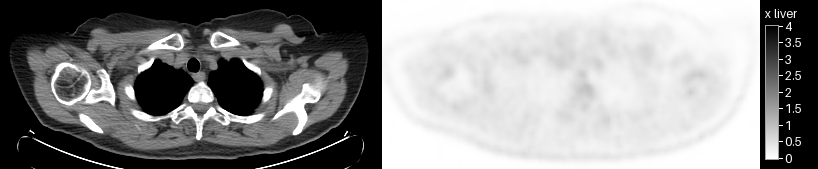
[18F]FDG PET/CT, axial view; CT on the left, PET in inverted gray scale on the right.
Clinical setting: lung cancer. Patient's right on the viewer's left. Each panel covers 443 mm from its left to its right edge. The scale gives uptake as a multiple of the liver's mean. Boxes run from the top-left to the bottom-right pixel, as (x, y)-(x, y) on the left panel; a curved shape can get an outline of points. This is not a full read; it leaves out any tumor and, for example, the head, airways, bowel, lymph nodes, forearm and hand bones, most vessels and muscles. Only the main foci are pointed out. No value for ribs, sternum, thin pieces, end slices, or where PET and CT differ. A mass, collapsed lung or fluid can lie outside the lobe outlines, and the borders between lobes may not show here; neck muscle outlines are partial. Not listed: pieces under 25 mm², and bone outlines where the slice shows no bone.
Level of the thoracic inlet.
[{"structure": "upper lobe of the left lung", "location": "(208, 59)-(261, 114)", "uptake": "about 0.2 x liver"}, {"structure": "upper lobe of the right lung", "location": "(135, 60)-(192, 114)", "uptake": "about 0.3 x liver"}, {"structure": "left paraspinal muscles", "location": "(204, 120)-(228, 138)", "uptake": "about 0.4 x liver"}, {"structure": "right paraspinal muscles", "location": "(171, 119)-(195, 138)", "uptake": "about 0.3 x liver"}, {"structure": "left clavicle", "location": "(211, 33)-(238, 46)"}, {"structure": "right clavicle", "location": "(148, 35)-(182, 50)"}, {"structure": "left humerus", "location": "(310, 81)-(322, 93)"}, {"structure": "right humerus", "location": "(52, 62)-(90, 104)", "uptake": "about 0.3 x liver"}, {"structure": "left scapula", "location": "outline (308, 83) (320, 92) (320, 96) (316, 101) (304, 105) (307, 120) (302, 129) (294, 133) (298, 123) (297, 115) (291, 111) (276, 115)", "uptake": "about 0.5 x liver"}, {"structure": "right scapula", "location": "(84, 72)-(114, 102) and (79, 114)-(101, 131)", "uptake": "about 0.5 x liver"}, {"structure": "vertebrae (parts of two levels)", "location": "(188, 83)-(212, 101) and (173, 107)-(195, 123) and (205, 108)-(228, 124) and (194, 117)-(206, 139)", "uptake": "about 0.8 x liver"}, {"structure": "right ribs", "location": "(138, 59)-(152, 72) and (126, 87)-(134, 99) and outline (184, 103) (183, 107) (172, 116) (157, 120) (145, 120) (133, 113) (133, 111) (138, 111) (153, 117) (166, 116)"}, {"structure": "left ribs", "location": "(242, 58)-(259, 74) and (262, 88)-(271, 101) and outline (217, 105) (236, 116) (260, 114) (262, 116) (248, 123) (230, 120) (215, 108)"}]